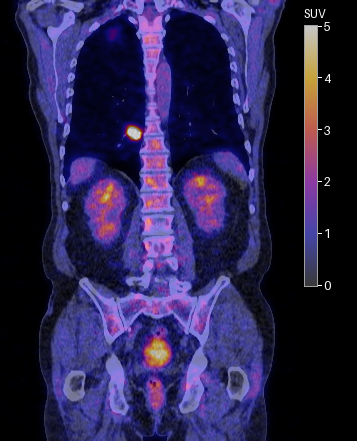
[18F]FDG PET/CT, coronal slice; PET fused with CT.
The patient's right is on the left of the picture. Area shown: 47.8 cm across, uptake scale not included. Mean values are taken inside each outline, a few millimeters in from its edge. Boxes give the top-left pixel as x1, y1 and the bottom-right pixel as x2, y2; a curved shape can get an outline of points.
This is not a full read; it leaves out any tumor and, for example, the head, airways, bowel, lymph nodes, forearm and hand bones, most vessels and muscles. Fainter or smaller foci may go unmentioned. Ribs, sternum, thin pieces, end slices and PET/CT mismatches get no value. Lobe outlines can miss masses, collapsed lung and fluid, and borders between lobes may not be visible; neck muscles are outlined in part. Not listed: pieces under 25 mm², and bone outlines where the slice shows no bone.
The plane lies in the back part of the trunk.
The urinary bladder is at x1=147 y1=343 x2=171 y2=363, peak above SUV 5, the top of the scale. The left kidney is at x1=184 y1=175 x2=225 y2=232, SUVmean 2.0. Right kidney x1=84 y1=178 x2=125 y2=241: SUVmean 2.2. The liver is at x1=70 y1=158 x2=95 y2=185, SUVmean 1.7. Left lower lobe, x1=164 y1=51 x2=248 y2=175, SUVmean 0.4. The right lower lobe is at x1=63 y1=66 x2=144 y2=187, SUVmean 0.4. Left upper lobe x1=164 y1=11 x2=229 y2=72: SUVmean 0.3. Right upper lobe, x1=74 y1=15 x2=142 y2=89, SUVmean 0.4. Spleen, x1=214 y1=152 x2=246 y2=189, SUVmean 1.1. Aorta, x1=156 y1=62 x2=170 y2=119, SUVmean 1.4. The left gluteus maximus is at x1=225 y1=413 x2=240 y2=438 and x1=251 y1=351 x2=258 y2=372, SUVmean 0.7. Right gluteus maximus, x1=72 y1=413 x2=87 y2=436 and x1=54 y1=345 x2=60 y2=354, SUVmean 0.5. The left gluteus medius is at x1=213 y1=285 x2=257 y2=365, SUVmean 0.7. The right gluteus medius is at x1=54 y1=289 x2=97 y2=371, SUVmean 0.8. Left psoas, x1=173 y1=199 x2=193 y2=275, SUVmean 1.1. The left iliopsoas is at x1=202 y1=289 x2=205 y2=292. Right psoas x1=123 y1=205 x2=140 y2=260: SUVmean 1.0. The right iliacus is at x1=98 y1=285 x2=109 y2=294. Left ilium and ischium, outline 220,276 227,276 229,280 217,295 208,315 207,333 201,347 201,352 205,357 205,367 199,375 203,389 195,408 189,412 180,412 179,403 182,401 186,391 188,368 194,353 201,346 198,338 189,331 192,315 200,295 206,295, SUVmean 1.2. Right ilium outline 82,278 87,278 102,297 112,297 116,302 116,311 123,331 111,342 108,342 104,335 102,317 95,302 79,282: SUVmean 1.5. The right hip bone is at x1=106 y1=353 x2=128 y2=414, SUVmean 1.0. Sacrum x1=117 y1=291 x2=196 y2=329: SUVmean 1.4. Left clavicle at x1=210 y1=0 x2=217 y2=1. Right clavicle, x1=52 y1=0 x2=81 y2=12, SUVmean 0.7. Left femur x1=227 y1=366 x2=248 y2=399: SUVmean 0.4. The right femur is at x1=63 y1=370 x2=84 y2=401, SUVmean 0.4. Left humerus: x1=248 y1=0 x2=259 y2=7. Left scapula outline 222,0 246,0 253,9 250,13 246,38 246,78 249,84 246,112 243,110 243,103 245,102 243,99 247,89 244,80 246,61 245,36 243,28 236,17 222,8: SUVmean 1.0. Right scapula, outline 67,9 72,9 73,11 73,22 72,23 70,23 69,25 67,26 67,27 65,27 64,29 62,30 61,33 59,34 58,37 56,39 56,42 55,43 55,48 54,49 54,67 55,68 55,72 56,73 56,89 55,90 55,97 56,98 56,104 58,107 58,110 59,111 59,113 61,116 61,121 60,123 58,119 58,113 57,112 57,105 56,104 56,101 54,98 54,94 55,93 55,88 56,87 56,77 55,76 55,73 54,72 54,66 53,65 53,45 52,44 52,41 48,35 47,28 48,27 48,24 59,24 61,23 62,22 63,15 65,11 66,11 and x1=27 y1=0 x2=51 y2=10, SUVmean 1.0. Vertebrae (parts of 18 levels), x1=136 y1=0 x2=142 y2=3 and x1=154 y1=0 x2=161 y2=3 and x1=124 y1=0 x2=142 y2=12 and x1=156 y1=0 x2=174 y2=10 and x1=139 y1=17 x2=163 y2=33 and x1=142 y1=34 x2=161 y2=46 and x1=143 y1=49 x2=159 y2=61 and x1=143 y1=62 x2=156 y2=76 and x1=145 y1=77 x2=154 y2=89 and x1=149 y1=92 x2=153 y2=95 and x1=149 y1=101 x2=154 y2=104 and x1=146 y1=107 x2=158 y2=119 and x1=143 y1=122 x2=163 y2=134 and x1=140 y1=137 x2=167 y2=151 and x1=142 y1=156 x2=169 y2=172 and x1=140 y1=175 x2=170 y2=190 and x1=141 y1=193 x2=172 y2=211 and x1=142 y1=216 x2=172 y2=234 and x1=143 y1=236 x2=172 y2=256 and x1=167 y1=257 x2=177 y2=269 and x1=143 y1=259 x2=152 y2=269 and x1=127 y1=272 x2=148 y2=286 and x1=170 y1=278 x2=191 y2=290, SUVmean 2.0. Right ribs: x1=117 y1=6 x2=122 y2=10 and x1=129 y1=17 x2=136 y2=22 and x1=89 y1=23 x2=98 y2=31 and x1=137 y1=32 x2=139 y2=37 and x1=76 y1=41 x2=83 y2=50 and x1=70 y1=58 x2=76 y2=67 and x1=68 y1=73 x2=73 y2=82 and x1=67 y1=88 x2=72 y2=97 and x1=65 y1=103 x2=71 y2=115 and x1=63 y1=124 x2=69 y2=136 and x1=60 y1=146 x2=64 y2=159 and x1=60 y1=175 x2=64 y2=187 and x1=62 y1=203 x2=66 y2=209. Left ribs: x1=174 y1=2 x2=182 y2=7 and x1=165 y1=15 x2=169 y2=22 and x1=204 y1=17 x2=214 y2=23 and x1=163 y1=30 x2=164 y2=35 and x1=220 y1=34 x2=227 y2=40 and x1=227 y1=47 x2=234 y2=55 and x1=230 y1=62 x2=236 y2=70 and x1=231 y1=79 x2=238 y2=87 and x1=232 y1=94 x2=238 y2=104 and x1=237 y1=114 x2=242 y2=128 and x1=244 y1=141 x2=250 y2=153 and x1=249 y1=169 x2=252 y2=179 and x1=250 y1=205 x2=253 y2=213.
Increased uptake in or close to the right kidney lies at x1=104 y1=195 x2=108 y2=200; peak SUV 4.7 in this picture.
A focus of increased uptake lies in the right lung field, in or next to the right lower lobe, at x1=126 y1=126 x2=141 y2=140; peak above SUV 5, the top of the scale.